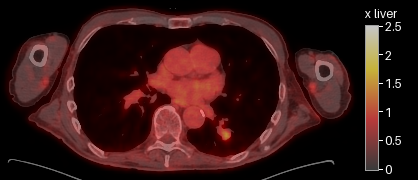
18F-FDG PET/CT, axial view; fused image.
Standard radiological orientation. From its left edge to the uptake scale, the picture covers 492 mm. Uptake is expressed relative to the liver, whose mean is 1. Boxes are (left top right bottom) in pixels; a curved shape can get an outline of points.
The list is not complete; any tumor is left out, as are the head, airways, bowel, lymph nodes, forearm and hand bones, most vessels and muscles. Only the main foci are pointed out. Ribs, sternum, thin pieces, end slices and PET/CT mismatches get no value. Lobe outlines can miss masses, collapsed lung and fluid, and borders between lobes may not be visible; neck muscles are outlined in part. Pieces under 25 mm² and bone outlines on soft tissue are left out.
The slice passes through the chest.
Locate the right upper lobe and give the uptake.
At (77 25 194 66); mean uptake 0.1 times the liver's.
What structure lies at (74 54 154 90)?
Right middle lobe, mean uptake 0.2 times the liver's.
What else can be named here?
Left lower lobe: (187 112 265 156); mean uptake 0.2 times the liver's
Right ribs: (118 18 134 23) and (78 28 99 51) and (67 77 73 91) and (67 101 76 112) and (72 118 81 133) and (88 143 106 157)
Aorta: (164 47 189 74) and (183 107 203 129); mean uptake 0.9 times the liver's
Vertebrae (parts of two levels): (146 106 191 156) and (165 155 168 166); mean uptake 0.6 times the liver's
Sternum: (168 18 191 28)
Left ribs: (262 39 277 59) and (279 84 284 101) and (271 111 279 124) and (259 129 270 143) and (226 152 247 162)
Left upper lobe: (191 25 278 123); mean uptake 0.1 times the liver's
Right lower lobe: (74 82 169 151); mean uptake 0.2 times the liver's
Pulmonary artery: (191 45 219 72); mean uptake 0.9 times the liver's
Left deep back muscles: (171 152 202 164); mean uptake 0.5 times the liver's
Right humerus: (30 45 47 66); mean uptake 0.2 times the liver's
Right deep back muscles: (139 151 163 163); mean uptake 0.5 times the liver's
Left humerus: (315 60 333 80); mean uptake 0.2 times the liver's
Left atrium: (169 80 211 100); mean uptake 1.0 times the liver's